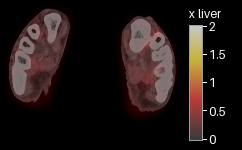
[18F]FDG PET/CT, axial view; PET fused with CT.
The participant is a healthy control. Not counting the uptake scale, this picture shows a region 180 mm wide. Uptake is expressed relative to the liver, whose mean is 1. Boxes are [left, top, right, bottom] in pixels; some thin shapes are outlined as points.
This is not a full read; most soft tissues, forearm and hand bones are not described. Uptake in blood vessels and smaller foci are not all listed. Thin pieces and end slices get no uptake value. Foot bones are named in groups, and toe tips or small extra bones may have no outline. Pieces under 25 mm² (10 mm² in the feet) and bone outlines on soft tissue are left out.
The slice passes through the ankles or feet.
Left metatarsal bones [129, 19, 171, 101]: mean uptake 0.1 times the liver's. The right metatarsal bones are at [12, 24, 39, 94] and [44, 13, 60, 43], mean uptake 0.1 times the liver's.